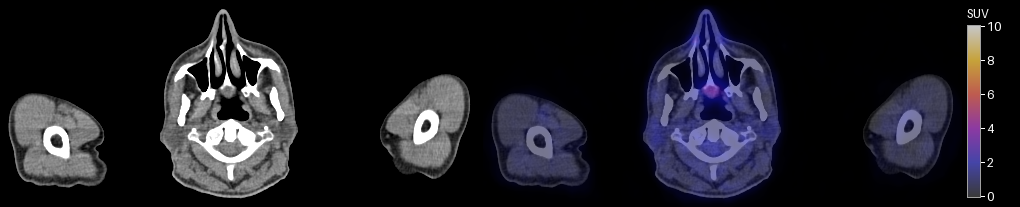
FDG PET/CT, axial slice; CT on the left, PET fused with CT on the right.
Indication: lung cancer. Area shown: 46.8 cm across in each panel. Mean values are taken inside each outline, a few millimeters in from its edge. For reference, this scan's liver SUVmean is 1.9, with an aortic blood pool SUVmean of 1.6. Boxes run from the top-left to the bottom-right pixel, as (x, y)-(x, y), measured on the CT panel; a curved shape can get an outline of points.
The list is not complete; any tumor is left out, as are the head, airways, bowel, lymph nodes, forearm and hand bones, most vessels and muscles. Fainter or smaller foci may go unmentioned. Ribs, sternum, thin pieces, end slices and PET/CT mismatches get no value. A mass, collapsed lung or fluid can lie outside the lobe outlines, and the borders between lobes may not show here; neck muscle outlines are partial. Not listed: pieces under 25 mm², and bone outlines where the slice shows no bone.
Level of the upper cervical spine.
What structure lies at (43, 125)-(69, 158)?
Right humerus, SUVmean 0.6.
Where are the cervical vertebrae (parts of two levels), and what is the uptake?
Outline (230, 120) (250, 130) (255, 135) (254, 143) (262, 140) (262, 136) (257, 134) (259, 132) (269, 130) (273, 137) (236, 162) (216, 159) (204, 145) (188, 139) (191, 132) (196, 132) (198, 140) (206, 143) (211, 129) and (225, 127)-(235, 140) and (228, 166)-(232, 179); SUVmean 1.2.
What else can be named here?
Left humerus: (413, 109)-(438, 144); SUVmean 0.8
There is a focus of increased uptake at the level of the upper neck, near the midline, in front of the spine (peak SUV 3.4 in this picture), at (220, 85)-(238, 96).